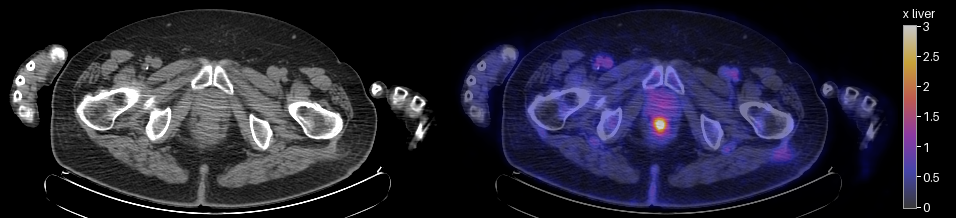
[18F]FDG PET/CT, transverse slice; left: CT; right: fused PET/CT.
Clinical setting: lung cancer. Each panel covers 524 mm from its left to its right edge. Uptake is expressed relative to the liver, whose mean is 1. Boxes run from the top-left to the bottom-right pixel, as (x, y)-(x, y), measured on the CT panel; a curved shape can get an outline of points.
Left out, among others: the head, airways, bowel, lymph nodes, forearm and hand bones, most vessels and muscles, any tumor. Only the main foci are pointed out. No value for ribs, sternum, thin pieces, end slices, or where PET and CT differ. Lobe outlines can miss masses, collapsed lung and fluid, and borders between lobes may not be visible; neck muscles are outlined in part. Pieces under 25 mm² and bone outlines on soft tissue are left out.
Pelvic level.
[{"structure": "right femoral artery", "location": "(146, 56)-(150, 61)"}, {"structure": "right femoral vein", "location": "(151, 58)-(160, 67)"}, {"structure": "left gluteus maximus", "location": "(220, 146)-(337, 187)", "uptake": "about 0.3 x liver"}, {"structure": "right gluteus maximus", "location": "(93, 134)-(185, 182)", "uptake": "about 0.4 x liver"}, {"structure": "left iliopsoas muscle", "location": "(294, 81)-(309, 97)"}, {"structure": "right iliopsoas muscle", "location": "(116, 66)-(134, 82)", "uptake": "about 0.5 x liver"}, {"structure": "left ischium", "location": "(250, 115)-(271, 149)", "uptake": "about 0.5 x liver"}, {"structure": "left body of the pubic bone", "location": "(214, 66)-(232, 94)", "uptake": "about 0.7 x liver"}, {"structure": "right ischium", "location": "(146, 108)-(170, 140)", "uptake": "about 0.6 x liver"}, {"structure": "right body of the pubic bone", "location": "(191, 64)-(211, 88)", "uptake": "about 0.7 x liver"}, {"structure": "left femur", "location": "(288, 101)-(341, 138)", "uptake": "about 0.3 x liver"}, {"structure": "right femur", "location": "(77, 86)-(139, 130)", "uptake": "about 0.3 x liver"}]
Further areas of uptake in the abdomen or pelvis: (203, 118)-(214, 131); peak above the display maximum of 3 x liver.